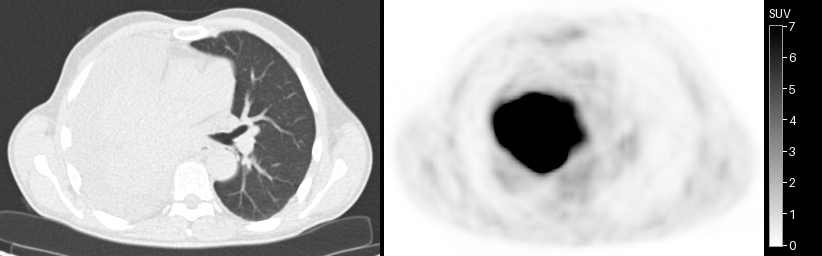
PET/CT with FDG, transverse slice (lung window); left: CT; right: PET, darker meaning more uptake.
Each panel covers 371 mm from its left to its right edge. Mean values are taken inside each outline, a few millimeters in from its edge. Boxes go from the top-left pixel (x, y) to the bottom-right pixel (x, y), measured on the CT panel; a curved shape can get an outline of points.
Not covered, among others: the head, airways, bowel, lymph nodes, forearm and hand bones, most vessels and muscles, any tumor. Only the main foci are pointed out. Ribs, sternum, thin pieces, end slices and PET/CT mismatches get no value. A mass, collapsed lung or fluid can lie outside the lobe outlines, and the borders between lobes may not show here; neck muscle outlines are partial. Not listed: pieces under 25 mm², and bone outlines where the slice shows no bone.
Thoracic level.
Anatomy and uptake:
- Left lower lobe: (213, 146) to (309, 221); SUVmean 0.4
- Left upper lobe: (190, 31) to (315, 161); SUVmean 0.3
- Aorta: (207, 149) to (235, 179) and (195, 69) to (200, 93); SUVmean 1.2
- Pulmonary artery: (170, 62) to (232, 125) and (241, 137) to (252, 151); SUVmean 1.1
- Left deep back muscles: (195, 219) to (232, 236); SUVmean 0.8
- Right deep back muscles: (150, 217) to (186, 235); SUVmean 0.8
- Left scapula: outline (337, 160) (341, 160) (346, 165) (345, 172) (331, 183) (315, 205) (301, 217) (300, 214) (328, 183)
- Right scapula: outline (38, 155) (45, 158) (60, 190) (72, 206) (81, 212) (81, 217) (67, 206) (54, 182) (37, 169) (34, 158)
- Sternum: (173, 26) to (206, 39)
- Vertebrae (parts of two levels): (175, 162) to (209, 199) and (169, 205) to (214, 219) and (187, 229) to (191, 235); SUVmean 1.9
- Right ribs: (68, 65) to (91, 101) and (61, 128) to (69, 148) and (68, 166) to (80, 193) and (95, 212) to (133, 229)
- Left ribs: (298, 71) to (317, 110) and (313, 140) to (320, 161) and (298, 179) to (309, 202) and (246, 219) to (278, 230)
An area of increased uptake lies in the chest, right of the midline, covering (105, 90) to (206, 176); peak above SUV 7, the top of the scale.